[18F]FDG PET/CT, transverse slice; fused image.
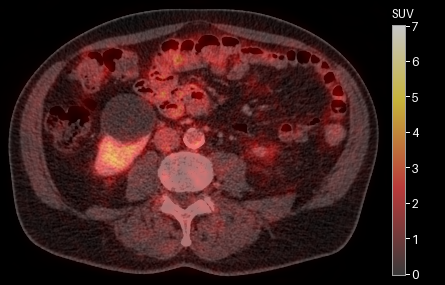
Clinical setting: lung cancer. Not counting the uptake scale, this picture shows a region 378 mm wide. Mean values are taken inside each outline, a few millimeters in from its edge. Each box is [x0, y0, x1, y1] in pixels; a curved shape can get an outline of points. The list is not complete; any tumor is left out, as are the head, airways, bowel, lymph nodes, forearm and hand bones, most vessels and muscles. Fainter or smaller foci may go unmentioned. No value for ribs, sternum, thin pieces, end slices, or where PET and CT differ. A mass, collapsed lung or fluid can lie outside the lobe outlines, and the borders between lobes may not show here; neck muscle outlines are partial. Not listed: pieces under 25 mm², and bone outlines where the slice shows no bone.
Abdominal level.
Structures:
- Left kidney: [252, 147, 267, 157]
- Right kidney: [95, 119, 147, 175]; mean SUV 2.3
- Aorta: [183, 128, 204, 147]; mean SUV 2.1
- IVC: [154, 128, 179, 150]; mean SUV 2.1
- Left paraspinal muscles: [195, 207, 256, 257]; mean SUV 0.8
- Right paraspinal muscles: [118, 212, 179, 255]; mean SUV 0.8
- Left psoas muscle: [214, 153, 245, 192]; mean SUV 0.9
- Right psoas muscle: [126, 153, 157, 198]; mean SUV 0.8
- Vertebrae (parts of two levels): [158, 151, 211, 191] and [205, 196, 213, 209] and outline 165,201 181,210 197,201 204,201 210,210 191,218 188,230 190,244 185,246 181,243 183,228 175,216 161,211; mean SUV 1.4